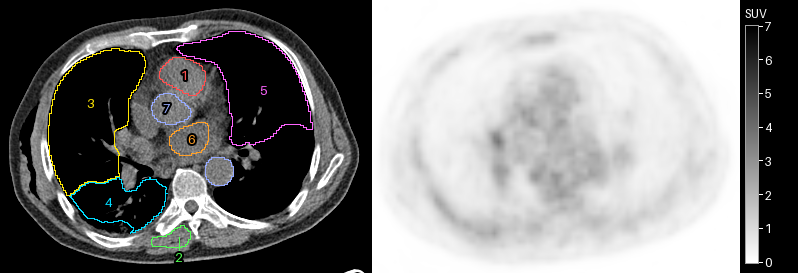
18F-FDG PET/CT, axial slice; CT on the left, PET in inverted gray scale on the right.
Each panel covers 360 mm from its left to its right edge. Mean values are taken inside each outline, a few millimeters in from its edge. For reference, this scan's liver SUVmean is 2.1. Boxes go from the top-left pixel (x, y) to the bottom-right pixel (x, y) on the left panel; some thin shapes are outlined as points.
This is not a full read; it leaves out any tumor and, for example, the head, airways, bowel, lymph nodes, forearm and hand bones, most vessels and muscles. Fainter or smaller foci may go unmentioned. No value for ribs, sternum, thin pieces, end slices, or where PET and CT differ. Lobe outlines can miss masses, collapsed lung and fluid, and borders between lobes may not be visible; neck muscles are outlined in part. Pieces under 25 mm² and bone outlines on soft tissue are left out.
Chest.
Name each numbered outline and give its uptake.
1: right ventricle, SUVmean about 1.5, below the liver
2: right deep back muscles, SUVmean about 1.0
3: right middle lobe, SUVmean about 0.5, well below the liver
4: right lower lobe, SUVmean about 0.8, well below the liver
5: left upper lobe, SUVmean about 0.4, well below the liver
6: left atrium, SUVmean about 1.9, similar to the liver
7: aorta, SUVmean about 2.0, similar to the liver
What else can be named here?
Left lower lobe: (214, 125) to (313, 218); SUVmean about 0.7, well below the liver
Right atrium: (129, 88) to (150, 125); SUVmean about 1.5, below the liver
Left deep back muscles: (200, 223) to (239, 242); SUVmean about 1.0
Left scapula: (317, 154) to (343, 188)
Sternum: (148, 28) to (190, 45)
Vertebrae (parts of two levels): outline (177, 170) (195, 171) (204, 179) (204, 207) (224, 226) (194, 216) (199, 203) (189, 198) (182, 207) (190, 218) (177, 222) (167, 233) (160, 233) (163, 223) (179, 210) (172, 192) (172, 180) and (189, 220) to (199, 233); SUVmean about 2.4
Right ribs: (60, 45) to (91, 75) and (42, 140) to (53, 181) and (59, 194) to (73, 219) and (155, 200) to (176, 230) and (88, 233) to (136, 246)
Left ribs: outline (276, 42) (284, 45) (298, 60) (312, 96) (313, 112) (296, 66) and (309, 146) to (319, 179) and (288, 191) to (305, 216) and outline (208, 197) (234, 216) (265, 224) (261, 227) (242, 227) (226, 223) (207, 206)
A focus of increased uptake lies in the chest, right of the midline, next to the right middle lobe, at (121, 134) to (130, 147); peak SUV 3.8 in this picture.